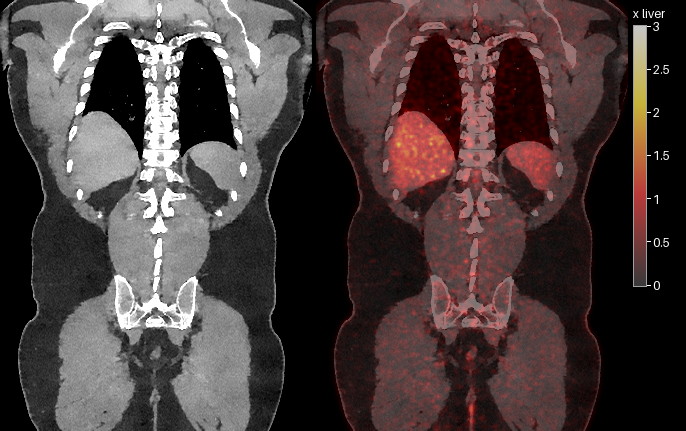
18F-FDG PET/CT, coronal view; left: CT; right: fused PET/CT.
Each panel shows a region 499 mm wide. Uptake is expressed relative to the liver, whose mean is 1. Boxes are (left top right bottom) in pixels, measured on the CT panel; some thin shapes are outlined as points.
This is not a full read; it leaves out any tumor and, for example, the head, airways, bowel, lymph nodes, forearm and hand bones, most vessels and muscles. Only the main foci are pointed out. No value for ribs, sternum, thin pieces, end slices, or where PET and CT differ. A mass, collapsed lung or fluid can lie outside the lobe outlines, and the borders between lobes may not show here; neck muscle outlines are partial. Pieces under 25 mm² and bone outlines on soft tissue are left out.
The plane lies in the back part of the trunk.
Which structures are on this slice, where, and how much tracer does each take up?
The liver is at (73 110 139 191), here 1.0 times the whole liver's mean. Lower lobe of the left lung, (179 37 235 154), about 0.3 x liver. Lower lobe of the right lung, (83 56 144 155), about 0.3 x liver. The upper lobe of the right lung is at (93 35 137 74), about 0.3 x liver. The spleen is at (190 140 238 188), about 0.8 x liver. The left paraspinal muscles are at (160 206 205 303) and (161 0 182 38), about 0.3 x liver. The right paraspinal muscles are at (110 217 154 300) and (134 0 156 39) and (133 210 135 213), about 0.3 x liver. Left gluteus maximus, (176 299 246 430), about 0.2 x liver. Right gluteus maximus, (59 297 129 430), about 0.2 x liver. Left gluteus medius: (199 287 207 298). Right gluteus medius: (103 281 114 306). The left iliac bone is at (177 276 196 326), about 0.3 x liver. Right iliac bone, (114 275 132 326), about 0.3 x liver. Sacrum, (126 292 183 328), about 0.4 x liver. The left scapula is at outline 222,0 228,0 228,8 242,20 247,38 258,47 258,64 255,64 250,58 243,25 238,17 226,8, about 0.3 x liver. Right scapula, outline 76,0 102,0 97,1 85,18 74,27 71,35 72,41 66,47 64,59 55,71 53,56 58,46 62,46 65,43 77,20 88,10 86,4, about 0.3 x liver. The vertebrae (parts of 17 levels) are at (157 2 160 13) and (156 19 160 26) and (154 31 163 40) and (140 36 179 54) and (145 54 157 63) and (163 54 174 61) and (152 66 155 79) and (166 67 169 79) and (149 86 158 100) and (163 86 170 99) and (149 102 172 115) and (149 116 171 130) and (147 132 171 146) and (144 149 172 165) and (146 167 154 179) and (166 167 172 180) and (140 189 156 214) and (161 189 184 214) and (143 207 148 216) and (168 207 173 214) and (151 215 165 233) and (154 237 160 255) and (154 259 160 274) and (154 276 158 289), about 0.5 x liver. Right ribs: (103 21 130 30) and (94 36 106 45) and (132 39 140 46) and (89 51 98 60) and (138 54 144 61) and (83 66 93 76) and (143 69 149 76) and (145 82 150 93) and (80 84 88 95) and (146 97 150 109) and (75 102 83 115) and (145 114 150 123) and (68 127 75 141) and (145 131 149 139) and (143 149 146 158) and (66 161 71 171) and (140 170 145 179) and (77 190 81 200). Left ribs: (194 21 206 26) and (205 32 220 43) and (179 34 193 44) and (214 47 227 58) and (175 51 182 60) and (172 66 178 76) and (224 66 231 78) and (170 82 176 94) and (227 85 234 96) and (171 97 175 109) and (230 105 237 119) and (171 111 176 121) and (235 130 241 144) and (172 130 177 140) and (174 150 178 158) and (240 164 246 176) and (174 174 181 180) and (232 191 236 200) and (216 210 221 215).